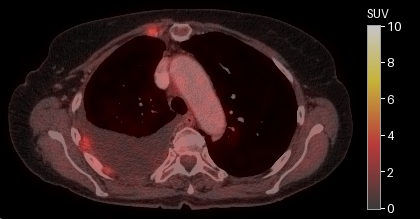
FDG PET/CT, axial view; PET fused with CT.
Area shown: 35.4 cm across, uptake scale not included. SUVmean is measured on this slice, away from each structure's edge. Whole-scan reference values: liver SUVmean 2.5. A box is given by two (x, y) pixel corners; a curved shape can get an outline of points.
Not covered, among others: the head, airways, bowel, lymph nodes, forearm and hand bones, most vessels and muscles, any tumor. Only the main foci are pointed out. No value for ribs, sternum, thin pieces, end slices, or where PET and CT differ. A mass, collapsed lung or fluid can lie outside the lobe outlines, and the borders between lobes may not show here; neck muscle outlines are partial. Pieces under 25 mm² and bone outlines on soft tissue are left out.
Chest.
On this slice:
- Left lower lobe: (209, 151)-(277, 176); SUVmean about 0.5, well below the liver
- Left upper lobe: (181, 32)-(296, 157); SUVmean about 0.4, well below the liver
- Right upper lobe: (84, 37)-(174, 137); SUVmean about 0.6, well below the liver
- Aorta: (170, 55)-(225, 134); SUVmean about 1.8, below the liver
- Left deep back muscles: (193, 175)-(217, 191); SUVmean about 1.0
- Right deep back muscles: (158, 175)-(185, 191); SUVmean about 1.0
- Left scapula: outline (317, 124) (320, 124) (322, 128) (309, 139) (302, 159) (281, 179) (277, 190) (269, 192) (281, 176) (301, 157) (306, 138) (311, 129)
- Right scapula: outline (50, 131) (61, 134) (70, 158) (92, 178) (105, 193) (104, 195) (96, 193) (92, 181) (70, 162) (62, 144) (49, 135)
- Sternum: (170, 24)-(190, 40)
- Vertebrae (parts of two levels): (173, 127)-(203, 151) and outline (186, 152) (199, 152) (200, 159) (210, 168) (219, 172) (222, 179) (215, 180) (203, 171) (190, 173) (198, 160) (194, 154) and (156, 157)-(186, 182) and (187, 186)-(192, 193)
- Right ribs: (72, 94)-(80, 111) and (72, 129)-(78, 143) and (151, 149)-(173, 179) and (86, 154)-(108, 177)
- Left ribs: (273, 58)-(292, 80) and (297, 107)-(303, 123) and (203, 148)-(214, 167) and (266, 151)-(289, 176) and (218, 170)-(226, 178)
There is a focus of increased uptake in the chest, right of the midline, next to a right rib (peak SUV 3.6 in this picture), at (83, 140)-(87, 145).